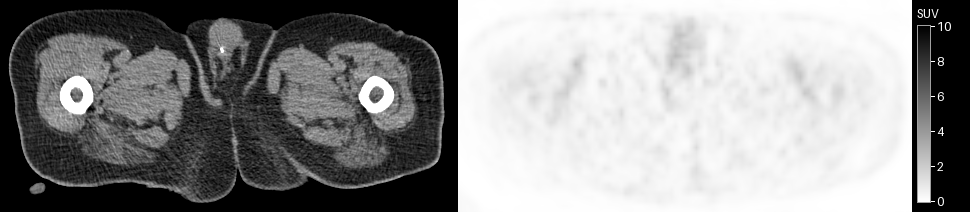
FDG PET/CT, transverse slice; left: CT; right: PET, darker meaning more uptake.
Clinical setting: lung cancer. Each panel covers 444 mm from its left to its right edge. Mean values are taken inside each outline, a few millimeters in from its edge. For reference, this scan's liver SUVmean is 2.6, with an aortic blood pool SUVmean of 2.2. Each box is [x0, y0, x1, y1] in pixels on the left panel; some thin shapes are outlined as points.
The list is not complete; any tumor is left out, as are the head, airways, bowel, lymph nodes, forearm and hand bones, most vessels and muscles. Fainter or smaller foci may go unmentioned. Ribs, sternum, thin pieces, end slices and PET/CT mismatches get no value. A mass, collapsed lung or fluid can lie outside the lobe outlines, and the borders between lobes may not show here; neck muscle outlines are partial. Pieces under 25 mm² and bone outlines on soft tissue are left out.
Upper thighs.
Left gluteus maximus, [341, 132, 381, 165], SUVmean about 0.6. Right gluteus maximus, [90, 134, 147, 160], SUVmean about 0.5. Left femur [359, 76, 393, 112]: SUVmean about 1.0. Right femur, [60, 76, 92, 114], SUVmean about 0.9.